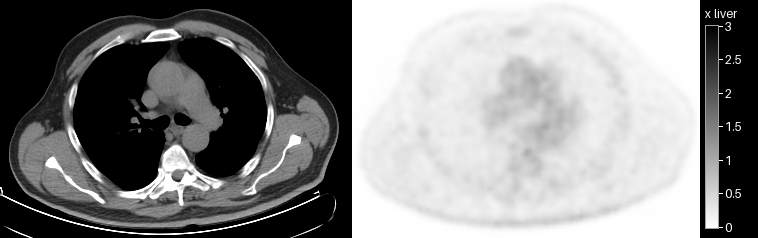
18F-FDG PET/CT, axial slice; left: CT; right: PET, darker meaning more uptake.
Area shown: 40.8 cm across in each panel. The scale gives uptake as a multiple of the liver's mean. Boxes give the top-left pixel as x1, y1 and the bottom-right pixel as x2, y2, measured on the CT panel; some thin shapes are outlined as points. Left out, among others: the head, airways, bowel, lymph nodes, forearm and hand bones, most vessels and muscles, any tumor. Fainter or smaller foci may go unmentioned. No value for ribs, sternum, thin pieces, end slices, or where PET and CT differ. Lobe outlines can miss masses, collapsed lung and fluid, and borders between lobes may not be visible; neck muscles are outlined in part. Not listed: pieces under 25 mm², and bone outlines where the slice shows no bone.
The slice passes through the chest.
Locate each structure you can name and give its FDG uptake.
| Structure | Location | Uptake |
|---|---|---|
| left lower lobe | x1=195 y1=134 x2=255 y2=176 | mean uptake 0.3 times the liver's |
| right lower lobe | x1=99 y1=132 x2=165 y2=190 | mean uptake 0.3 times the liver's |
| left upper lobe | x1=178 y1=38 x2=266 y2=144 | mean uptake 0.2 times the liver's |
| right upper lobe | x1=74 y1=42 x2=168 y2=168 | mean uptake 0.2 times the liver's |
| aorta | x1=149 y1=61 x2=183 y2=94 and x1=181 y1=124 x2=209 y2=151 | mean uptake 0.8 times the liver's |
| pulmonary artery | x1=179 y1=76 x2=216 y2=127 | mean uptake 0.8 times the liver's |
| left deep back muscles | x1=184 y1=187 x2=210 y2=201 | mean uptake 0.4 times the liver's |
| right deep back muscles | x1=152 y1=191 x2=176 y2=205 | mean uptake 0.4 times the liver's |
| left scapula | outline 292,135 297,136 299,142 287,148 280,164 256,182 253,193 244,192 260,175 272,169 280,161 | - |
| right scapula | outline 51,157 55,158 61,169 76,185 96,193 103,202 74,186 58,169 48,166 46,162 | - |
| sternum | x1=145 y1=29 x2=179 y2=41 | - |
| vertebrae (parts of two levels) | x1=162 y1=145 x2=190 y2=171 and outline 186,173 195,181 207,185 207,189 203,190 189,183 179,183 173,189 165,190 154,198 150,196 166,175 170,175 175,183 179,183 and x1=175 y1=187 x2=183 y2=204 | mean uptake 0.7 times the liver's |
| right ribs | x1=95 y1=44 x2=113 y2=57 and x1=69 y1=85 x2=76 y2=107 and x1=69 y1=128 x2=80 y2=151 and x1=83 y1=161 x2=100 y2=181 and outline 159,169 162,171 161,180 144,197 126,197 120,194 121,192 136,191 149,185 158,176 | - |
| left ribs | x1=218 y1=38 x2=232 y2=46 and x1=244 y1=57 x2=266 y2=87 and x1=266 y1=107 x2=272 y2=136 and x1=242 y1=156 x2=258 y2=176 and x1=190 y1=166 x2=221 y2=187 | - |